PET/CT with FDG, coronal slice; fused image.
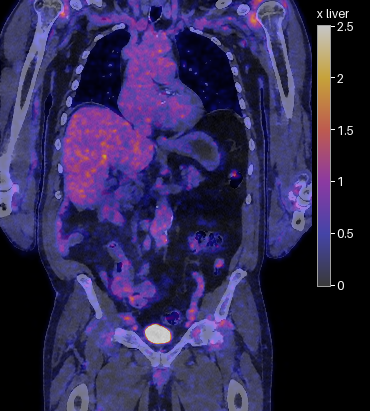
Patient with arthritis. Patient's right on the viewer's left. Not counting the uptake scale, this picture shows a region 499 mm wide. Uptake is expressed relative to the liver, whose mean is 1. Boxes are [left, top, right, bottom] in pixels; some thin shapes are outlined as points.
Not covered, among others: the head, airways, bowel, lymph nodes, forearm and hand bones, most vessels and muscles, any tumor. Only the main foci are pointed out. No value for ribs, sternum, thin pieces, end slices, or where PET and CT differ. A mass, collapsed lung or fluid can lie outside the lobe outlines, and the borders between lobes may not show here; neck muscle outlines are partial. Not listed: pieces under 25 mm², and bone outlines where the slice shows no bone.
The plane lies in the middle of the trunk.
Urinary bladder [143, 325, 173, 345]: peak above 2.5 times the liver's mean, the top of the scale. The gallbladder is at [105, 180, 111, 185]. Liver, [61, 106, 153, 210], mean uptake on this slice 1.0 times the whole liver's mean. The right middle lobe is at [71, 79, 120, 113], mean uptake 0.1 times the liver's. Left upper lobe, [175, 29, 240, 110], mean uptake 0.2 times the liver's. Right upper lobe, [80, 27, 128, 80], mean uptake 0.2 times the liver's. The pancreas is at [123, 181, 141, 208] and [186, 166, 204, 185], mean uptake 0.6 times the liver's. Stomach, [166, 131, 219, 169], mean uptake 0.3 times the liver's. Left thyroid lobe: [163, 1, 169, 16]. Right thyroid lobe: [141, 0, 148, 13]. The myocardium is at outline 182,90 195,92 199,96 201,100 201,115 196,123 189,128 175,130 161,121 160,112 169,122 174,122 175,124 187,122 194,113 194,104 187,95 175,95, mean uptake 0.3 times the liver's. The right atrium is at [117, 84, 156, 124], mean uptake 0.8 times the liver's. The left ventricle is at [158, 96, 193, 123], mean uptake 0.8 times the liver's. Aorta, [127, 35, 170, 101] and [151, 192, 171, 246], mean uptake 0.8 times the liver's. Left iliac artery: [190, 272, 203, 311]. Right iliac artery: [140, 265, 147, 276]. Right external iliac or femoral artery: [124, 312, 130, 318]. Left external iliac vein, [186, 307, 195, 321], mean uptake 1.0 times the liver's. The right external iliac or femoral vein is at [126, 316, 134, 325]. The inferior vena cava is at [133, 125, 150, 140], mean uptake 0.9 times the liver's. Portal and splenic vein: [112, 161, 131, 174] and [180, 169, 187, 174]. The pulmonary artery is at [151, 57, 173, 81], mean uptake 0.9 times the liver's. Left gluteus medius [239, 285, 255, 324]: mean uptake 0.2 times the liver's. Right gluteus medius at [61, 299, 76, 323]. Left gluteus minimus [230, 287, 243, 330]: mean uptake 0.2 times the liver's. The right gluteus minimus is at [77, 289, 88, 318], mean uptake 0.2 times the liver's. Left iliopsoas outline 229,274 228,288 213,307 212,314 206,318 197,316 197,309 204,296 215,289 and [221, 339, 235, 374]: mean uptake 0.2 times the liver's. The right iliopsoas is at [94, 287, 121, 333] and [84, 344, 103, 374], mean uptake 0.2 times the liver's. Left hip bone, outline 204,319 214,322 210,327 206,343 192,345 187,341 170,361 168,368 161,364 161,354 171,350 194,322, mean uptake 0.5 times the liver's. Left ilium outline 238,267 244,270 245,274 234,286 226,315 223,319 216,320 214,318 216,307 229,286 232,271: mean uptake 0.5 times the liver's. Right hip bone outline 116,327 134,331 147,346 157,352 159,355 158,364 152,365 152,362 134,346 124,345 120,341 114,340 112,336: mean uptake 0.4 times the liver's. Right ilium, outline 79,274 86,275 90,279 90,285 100,309 99,318 95,316 93,305 84,287 77,280 77,275, mean uptake 0.5 times the liver's. Left clavicle at [216, 0, 231, 8]. Right clavicle at [87, 0, 101, 4]. Left femur, [227, 377, 247, 410] and [210, 330, 223, 344], mean uptake 0.1 times the liver's. Right femur, [66, 382, 88, 410], mean uptake 0.1 times the liver's. The left humerus is at [257, 0, 294, 119] and [296, 175, 311, 199], mean uptake 0.2 times the liver's. Right humerus, outline 35,0 60,0 62,1 62,11 57,14 48,27 34,85 29,95 22,124 15,139 8,166 8,173 13,184 9,188 0,189 0,155 9,140 21,69 37,29, mean uptake 0.2 times the liver's. Left scapula [238, 2, 249, 14]: mean uptake 0.5 times the liver's. Right scapula: [69, 0, 80, 8]. The right ribs are at [112, 24, 123, 30] and [94, 35, 101, 39] and [82, 51, 89, 58] and [76, 65, 82, 73] and [71, 80, 78, 89] and [66, 96, 71, 105] and [61, 114, 65, 124] and [55, 139, 59, 149] and [58, 165, 61, 171] and [55, 191, 60, 198]. Left ribs at [190, 27, 201, 33] and [211, 37, 219, 44] and [226, 52, 231, 59] and [230, 66, 236, 74] and [235, 82, 240, 91] and [239, 99, 243, 108] and [244, 117, 249, 126] and [249, 139, 253, 149] and [249, 165, 251, 174] and [246, 195, 250, 203].
There is a focus of increased uptake in the left arm or shoulder (peak uptake 1.8 times the liver's mean), at [250, 14, 256, 23].